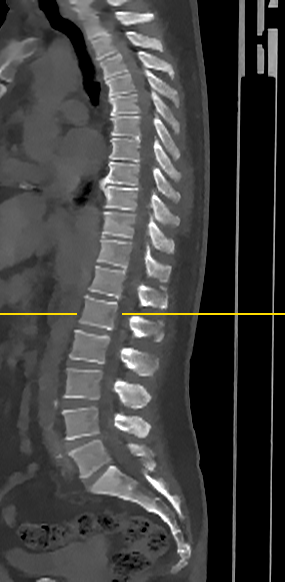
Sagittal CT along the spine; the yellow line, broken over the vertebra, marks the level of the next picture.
The slice is at L1.
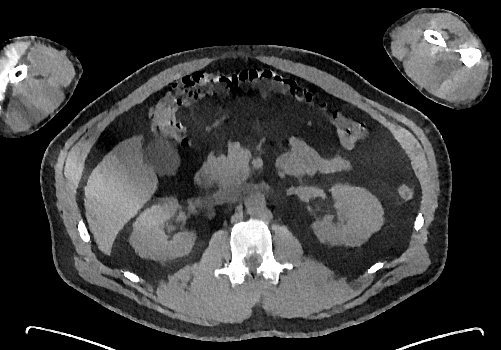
Axial CT, soft-tissue window.
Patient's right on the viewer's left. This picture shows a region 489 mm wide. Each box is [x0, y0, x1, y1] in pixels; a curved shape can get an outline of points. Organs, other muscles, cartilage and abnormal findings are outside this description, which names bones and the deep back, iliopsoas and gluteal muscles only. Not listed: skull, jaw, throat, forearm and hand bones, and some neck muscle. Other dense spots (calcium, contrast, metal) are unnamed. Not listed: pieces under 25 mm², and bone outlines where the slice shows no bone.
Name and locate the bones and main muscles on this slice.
[{"structure": "L1", "location": "[213, 220, 292, 280]"}, {"structure": "left rib 10", "location": "[415, 213, 422, 229]"}, {"structure": "left rib 11", "location": "[368, 263, 382, 272]"}, {"structure": "right rib 10", "location": "[78, 221, 88, 242]"}, {"structure": "right rib 11", "location": "[124, 272, 139, 280]"}, {"structure": "left paraspinal muscles", "location": "[264, 270, 347, 315]"}, {"structure": "right paraspinal muscles", "location": "[160, 278, 251, 320]"}, {"structure": "left psoas muscle", "location": "[274, 226, 299, 257]"}, {"structure": "right psoas muscle", "location": "[206, 232, 227, 262]"}]